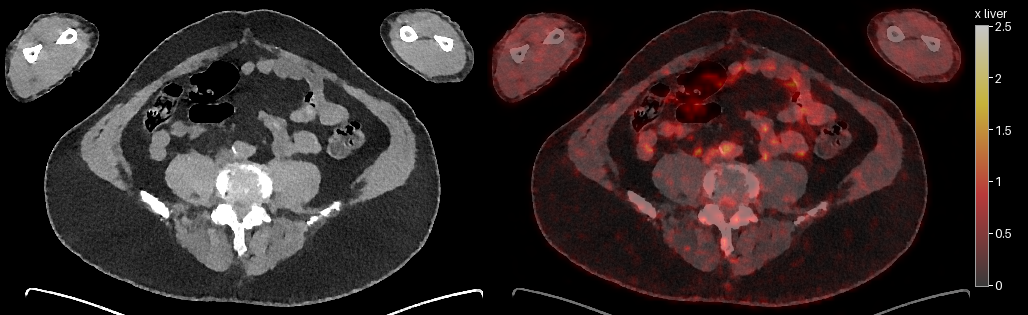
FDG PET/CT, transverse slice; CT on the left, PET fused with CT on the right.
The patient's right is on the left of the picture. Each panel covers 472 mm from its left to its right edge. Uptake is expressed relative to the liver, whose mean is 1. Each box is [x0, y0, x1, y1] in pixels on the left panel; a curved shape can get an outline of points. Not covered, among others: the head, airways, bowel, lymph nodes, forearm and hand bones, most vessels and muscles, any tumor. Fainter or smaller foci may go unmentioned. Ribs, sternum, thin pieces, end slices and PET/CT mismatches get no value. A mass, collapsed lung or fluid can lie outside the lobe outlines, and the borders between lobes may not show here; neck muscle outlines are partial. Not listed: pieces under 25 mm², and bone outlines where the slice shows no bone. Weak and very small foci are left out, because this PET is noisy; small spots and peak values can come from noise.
Lower abdomen, at the iliac crests.
Left common iliac artery at [243, 145, 254, 156]. The right common iliac artery is at [232, 142, 243, 155]. Left deep back muscles [248, 222, 305, 272]: mean uptake 0.2 times the liver's. Right deep back muscles [177, 216, 231, 267]: mean uptake 0.2 times the liver's. Left psoas [271, 160, 316, 204]: mean uptake 0.2 times the liver's. Right psoas, [167, 154, 214, 201], mean uptake 0.2 times the liver's. The left ilium is at [307, 201, 341, 227]. Right ilium: [138, 190, 169, 220]. Vertebrae (parts of two levels) [210, 204, 229, 223] and [252, 207, 271, 223] and outline 229,210 239,225 252,211 260,217 261,223 257,226 243,228 244,250 241,253 233,247 235,231 228,224 218,221 221,213: mean uptake 0.6 times the liver's.